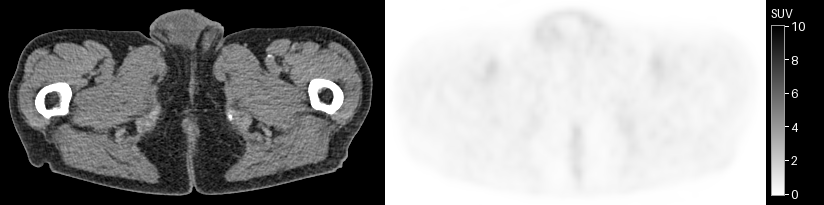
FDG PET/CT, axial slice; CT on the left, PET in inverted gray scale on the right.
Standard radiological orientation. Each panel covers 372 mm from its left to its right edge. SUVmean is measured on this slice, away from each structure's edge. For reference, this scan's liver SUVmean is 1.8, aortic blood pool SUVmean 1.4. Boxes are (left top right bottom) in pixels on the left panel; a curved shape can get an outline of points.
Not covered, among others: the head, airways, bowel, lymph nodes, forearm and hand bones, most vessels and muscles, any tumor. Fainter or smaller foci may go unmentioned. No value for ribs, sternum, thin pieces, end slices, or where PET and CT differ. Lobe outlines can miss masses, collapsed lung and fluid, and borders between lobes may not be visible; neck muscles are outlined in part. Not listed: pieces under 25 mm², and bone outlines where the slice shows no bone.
Level of the upper thighs, below the pelvic bones.
Left gluteus maximus, (231 121 330 179), mean SUV 0.6. Right gluteus maximus, (54 129 154 179), mean SUV 0.5. The left femur is at (308 78 343 113), mean SUV 0.4. Right femur, (35 82 71 117), mean SUV 0.5.